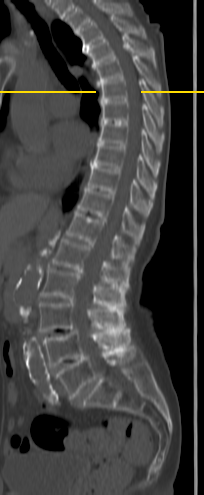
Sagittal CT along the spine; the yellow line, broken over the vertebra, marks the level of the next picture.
The line crosses the T6 vertebral body.
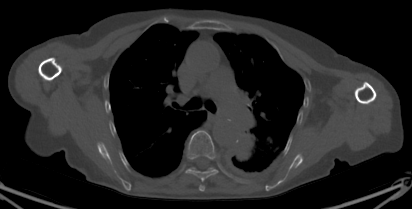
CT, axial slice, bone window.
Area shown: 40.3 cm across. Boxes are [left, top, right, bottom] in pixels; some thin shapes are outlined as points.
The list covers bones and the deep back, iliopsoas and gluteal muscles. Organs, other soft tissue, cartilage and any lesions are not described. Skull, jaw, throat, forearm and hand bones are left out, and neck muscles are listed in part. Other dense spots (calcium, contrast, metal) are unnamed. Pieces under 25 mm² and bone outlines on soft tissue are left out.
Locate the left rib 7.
At [217, 162, 240, 180].
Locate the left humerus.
At [354, 82, 376, 103].
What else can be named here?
Right rib 3: [104, 76, 108, 89]
Right rib 5: [110, 124, 115, 137]
T6: [187, 130, 214, 159] and [185, 169, 218, 179]
Right humerus: [38, 57, 61, 80]
Left scapula: [266, 153, 302, 189]
Left paraspinal muscles: [208, 176, 230, 188]
Left rib 2: [269, 42, 282, 58]
Left rib 5: [297, 113, 302, 124]
Left rib 6: [283, 139, 291, 155]
Left rib 3: [304, 80, 310, 91]
Part of T5: [199, 184, 204, 191]
Right paraspinal muscles: [175, 175, 197, 188]
Left rib 4: [303, 99, 307, 107]
Right rib 6: [120, 154, 130, 172]
Sternum: [189, 20, 230, 30]
Right scapula: [98, 142, 112, 164] and [113, 167, 130, 189]
Right rib 4: [105, 102, 110, 113]